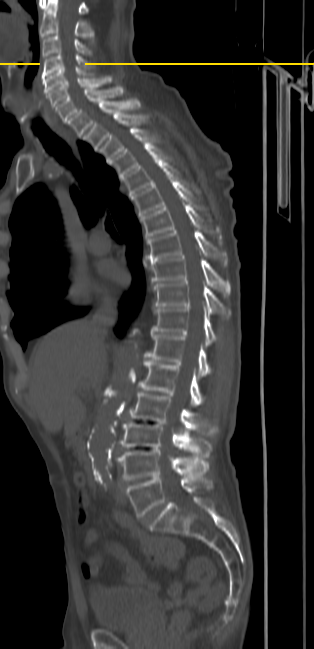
Sagittal CT along the spine; the yellow line, broken over the vertebra, marks the level of the next picture.
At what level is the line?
The line crosses the C4 vertebral body.
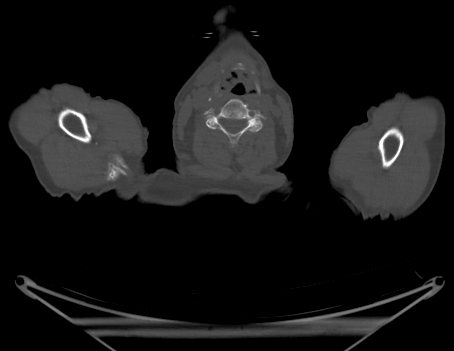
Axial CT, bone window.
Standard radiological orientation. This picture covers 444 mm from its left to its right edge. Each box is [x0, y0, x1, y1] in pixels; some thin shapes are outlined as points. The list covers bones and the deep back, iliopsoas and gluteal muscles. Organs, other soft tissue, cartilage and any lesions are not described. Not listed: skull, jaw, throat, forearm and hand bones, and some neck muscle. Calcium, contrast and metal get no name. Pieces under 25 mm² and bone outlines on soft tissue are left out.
On this slice:
- C4 vertebra: outline 233,99 241,101 250,110 259,111 264,117 259,120 261,127 257,131 245,130 232,145 221,129 210,128 206,120 214,118 and [205, 108, 213, 115]
- Left humerus: [378, 126, 403, 167]
- Right humerus: [57, 108, 90, 143]
- Right scapula: [108, 158, 124, 179]